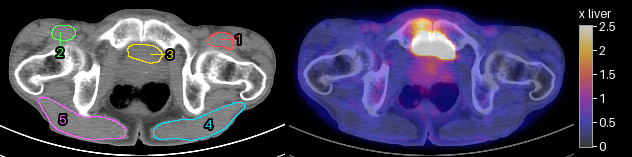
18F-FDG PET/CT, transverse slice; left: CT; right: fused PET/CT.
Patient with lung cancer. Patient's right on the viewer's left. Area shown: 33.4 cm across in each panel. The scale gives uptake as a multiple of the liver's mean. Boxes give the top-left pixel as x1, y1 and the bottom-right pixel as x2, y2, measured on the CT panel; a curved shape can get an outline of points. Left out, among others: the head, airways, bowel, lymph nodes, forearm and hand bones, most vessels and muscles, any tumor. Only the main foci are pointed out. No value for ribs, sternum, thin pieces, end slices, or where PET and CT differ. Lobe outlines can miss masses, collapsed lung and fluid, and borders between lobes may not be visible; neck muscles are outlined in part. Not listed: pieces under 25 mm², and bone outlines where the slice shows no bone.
Pelvic level.
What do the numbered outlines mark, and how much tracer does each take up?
1: left iliopsoas muscle, about 0.3 x liver
2: right iliopsoas muscle, about 0.4 x liver
3: bladder, peak above the display maximum of 2.5 x liver
4: left gluteus maximus, about 0.3 x liver
5: right gluteus maximus, about 0.3 x liver
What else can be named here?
Left femoral artery: x1=201 y1=27 x2=208 y2=36
Right femoral artery: x1=75 y1=25 x2=83 y2=30
Left femoral vein: x1=191 y1=28 x2=200 y2=36
Right femoral vein: x1=83 y1=24 x2=93 y2=30
Left acetabulum, ischium and pubis: outline 150,20 166,24 190,45 193,55 189,68 193,74 200,74 209,86 203,98 203,108 197,114 186,108 183,99 182,70 187,59 186,51 180,44 166,50 154,41 144,40 144,24; about 0.5 x liver
Right ischium: x1=73 y1=63 x2=99 y2=115; about 0.7 x liver
Right pubis: x1=99 y1=18 x2=142 y2=48; about 1.4 x liver
Left femur: x1=196 y1=49 x2=265 y2=100; about 0.2 x liver
Right femur: x1=15 y1=45 x2=84 y2=94; about 0.3 x liver
On PET there is increased uptake at x1=122 y1=21 x2=166 y2=59, in or next to the bladder (peak above the display maximum of 2.5 x liver).